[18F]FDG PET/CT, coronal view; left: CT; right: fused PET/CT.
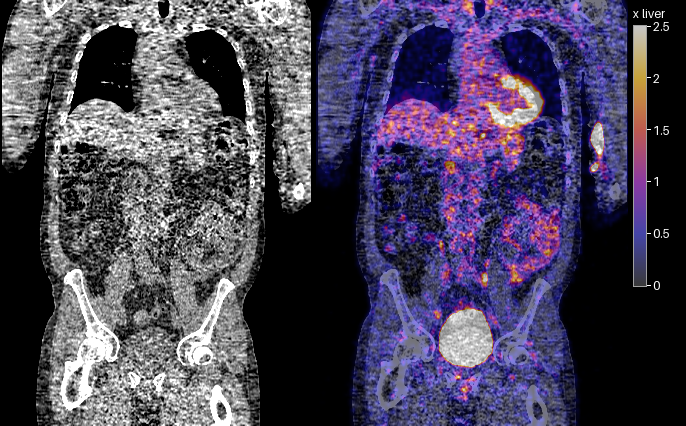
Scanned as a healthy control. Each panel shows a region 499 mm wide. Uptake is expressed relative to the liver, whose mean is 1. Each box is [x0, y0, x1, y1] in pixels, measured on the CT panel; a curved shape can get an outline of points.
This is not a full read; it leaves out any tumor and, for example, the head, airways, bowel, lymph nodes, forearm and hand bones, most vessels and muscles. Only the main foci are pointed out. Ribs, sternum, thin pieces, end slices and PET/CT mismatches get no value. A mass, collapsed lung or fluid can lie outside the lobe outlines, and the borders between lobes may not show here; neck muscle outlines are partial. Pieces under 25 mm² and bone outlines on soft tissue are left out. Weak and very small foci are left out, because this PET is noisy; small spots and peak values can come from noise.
The plane lies in the middle of the trunk.
[{"structure": "left adrenal", "location": "[175, 167, 182, 181]"}, {"structure": "bladder", "location": "[126, 338, 170, 361]", "uptake": "peak above the display maximum of 2.5 x liver"}, {"structure": "liver", "location": "[61, 101, 163, 164]", "uptake": "mean uptake on this slice 1.0 times the whole liver's mean"}, {"structure": "lower lobe of the right lung", "location": "[110, 101, 132, 112] and [70, 98, 90, 112]"}, {"structure": "middle lobe of the right lung", "location": "[72, 73, 132, 106]", "uptake": "about 0.3 x liver"}, {"structure": "upper lobe of the left lung", "location": "[186, 32, 245, 119]", "uptake": "about 0.4 x liver"}, {"structure": "upper lobe of the right lung", "location": "[77, 29, 134, 75]", "uptake": "about 0.3 x liver"}, {"structure": "pancreas", "location": "[185, 160, 203, 172]", "uptake": "about 1.0 x liver"}, {"structure": "stomach with its contents", "location": "[169, 136, 206, 160]", "uptake": "about 1.1 x liver"}, {"structure": "heart muscle", "location": "outline 195,81 205,82 213,88 217,94 220,112 215,121 206,128 199,131 180,131 174,125 173,116 185,126 194,126 204,122 213,110 211,95 205,88 183,88 186,83", "uptake": "above the display maximum of 2.5 x liver"}, {"structure": "left atrium", "location": "[172, 107, 174, 112]"}, {"structure": "right atrium", "location": "[141, 88, 168, 122]", "uptake": "about 1.0 x liver"}, {"structure": "left ventricle", "location": "[172, 88, 212, 125]", "uptake": "about 2.1 x liver"}, {"structure": "aorta", "location": "[147, 42, 174, 99] and [149, 168, 168, 224] and [152, 246, 155, 252] and [152, 237, 156, 243]", "uptake": "about 0.9 x liver"}, {"structure": "left iliac artery", "location": "[155, 265, 165, 284] and [171, 306, 176, 314]"}, {"structure": "right iliac artery", "location": "[127, 281, 135, 289] and [119, 306, 123, 312]"}, {"structure": "left common iliac vein", "location": "[143, 262, 154, 284]", "uptake": "about 0.6 x liver"}, {"structure": "left iliac vein", "location": "[171, 313, 180, 328]", "uptake": "about 0.8 x liver"}, {"structure": "right iliac vein", "location": "[117, 312, 126, 324]"}, {"structure": "right common iliac vein", "location": "[135, 262, 144, 274]"}, {"structure": "IVC", "location": "[133, 173, 146, 263] and [142, 119, 158, 135]", "uptake": "about 0.8 x liver"}, {"structure": "pulmonary artery", "location": "[164, 59, 182, 75]", "uptake": "about 0.9 x liver"}, {"structure": "left gluteus medius", "location": "[221, 296, 243, 353]", "uptake": "about 0.3 x liver"}, {"structure": "right gluteus medius", "location": "[51, 293, 70, 356]", "uptake": "about 0.3 x liver"}, {"structure": "left gluteus minimus", "location": "[214, 303, 229, 339] and [224, 345, 228, 356]", "uptake": "about 0.2 x liver"}, {"structure": "right gluteus minimus", "location": "[70, 293, 81, 340]", "uptake": "about 0.3 x liver"}, {"structure": "left iliopsoas muscle", "location": "[171, 261, 217, 333]", "uptake": "about 0.3 x liver"}, {"structure": "right iliopsoas muscle", "location": "[85, 250, 129, 328]", "uptake": "about 0.3 x liver"}, {"structure": "left iliac bone and acetabulum", "location": "outline 221,278 229,280 232,287 221,300 209,340 207,343 200,343 196,347 192,362 182,364 177,358 176,350 178,344 183,337 196,331 204,323 206,316 216,302 216,291", "uptake": "about 0.4 x liver"}, {"structure": "left pubis", "location": "[153, 373, 164, 390]"}, {"structure": "right iliac bone and acetabulum", "location": "outline 72,269 81,271 82,286 96,318 116,337 118,349 115,359 112,361 106,359 106,353 104,353 100,343 93,339 87,339 88,337 85,334 87,326 79,300 71,285 63,282 65,274", "uptake": "about 0.3 x liver"}, {"structure": "right pubis", "location": "[129, 372, 139, 388]"}, {"structure": "left clavicle", "location": "[177, 23, 182, 31]"}, {"structure": "left femur", "location": "[210, 385, 231, 425] and [193, 345, 212, 365]", "uptake": "about 0.2 x liver"}, {"structure": "right femur", "location": "[61, 338, 104, 410]", "uptake": "about 0.2 x liver"}, {"structure": "left humerus", "location": "[263, 0, 290, 25] and [294, 183, 302, 198]", "uptake": "about 0.1 x liver"}, {"structure": "right humerus", "location": "[43, 0, 67, 17]", "uptake": "about 0.2 x liver"}, {"structure": "left scapula", "location": "[244, 0, 264, 21]", "uptake": "about 0.4 x liver"}, {"structure": "right ribs", "location": "[119, 20, 129, 27] and [97, 23, 107, 30] and [82, 35, 90, 41] and [76, 51, 81, 60] and [71, 72, 76, 81] and [68, 91, 72, 101] and [60, 113, 67, 123] and [54, 141, 58, 151] and [53, 168, 56, 175]"}, {"structure": "left ribs", "location": "[193, 25, 205, 31] and [216, 29, 226, 36] and [232, 42, 238, 50] and [237, 59, 243, 66] and [243, 79, 248, 90] and [246, 101, 250, 112] and [247, 122, 253, 134] and [250, 152, 254, 161] and [250, 179, 253, 185]"}]
Increased uptake in or close to the bladder lies at [123, 309, 175, 366]; peak above the display maximum of 2.5 x liver. The bladder's uptake reaches beyond its CT outline.
A focus of increased uptake lies in or next to an arm or hand, at [275, 123, 286, 154]; peak above the display maximum of 2.5 x liver. There is a focus of increased uptake in or next to an arm or hand (peak above the display maximum of 2.5 x liver), at [275, 164, 281, 170]. Focal uptake in the lower neck, right of the midline, at [147, 0, 156, 14]: up to 2.1 x liver.
There is also increased uptake at [166, 274, 170, 282] (peak above the display maximum of 2.5 x liver), outside the named organs.